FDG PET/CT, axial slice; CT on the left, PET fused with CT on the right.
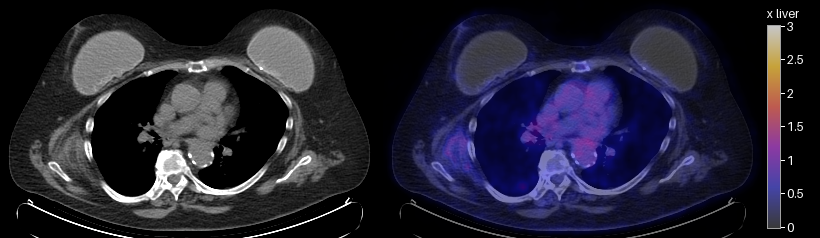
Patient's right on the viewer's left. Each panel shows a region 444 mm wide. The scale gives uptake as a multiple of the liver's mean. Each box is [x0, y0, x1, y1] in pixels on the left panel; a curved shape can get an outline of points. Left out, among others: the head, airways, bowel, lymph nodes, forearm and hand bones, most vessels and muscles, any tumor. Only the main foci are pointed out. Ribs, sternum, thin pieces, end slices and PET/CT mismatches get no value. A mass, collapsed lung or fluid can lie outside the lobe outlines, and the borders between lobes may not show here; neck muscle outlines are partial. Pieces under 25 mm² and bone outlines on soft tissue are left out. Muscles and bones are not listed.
Chest.
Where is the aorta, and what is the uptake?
At [171, 83, 200, 110] and [189, 142, 212, 167]; mean uptake 0.8 times the liver's.
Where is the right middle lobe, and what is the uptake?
At [93, 90, 156, 137]; mean uptake 0.3 times the liver's.
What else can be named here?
Left upper lobe: [222, 67, 287, 158]; mean uptake 0.3 times the liver's
Pulmonary artery: outline 210,83 219,84 224,89 218,108 187,131 168,133 166,130 169,125 198,107 203,89 and [227, 150, 231, 155]; mean uptake 0.8 times the liver's
Right upper lobe: [119, 70, 174, 101]; mean uptake 0.4 times the liver's
Left lower lobe: [199, 148, 266, 188]; mean uptake 0.4 times the liver's
Right lower lobe: [92, 131, 160, 195]; mean uptake 0.4 times the liver's